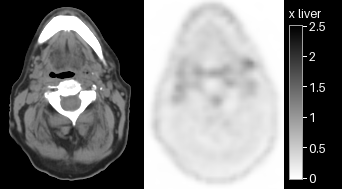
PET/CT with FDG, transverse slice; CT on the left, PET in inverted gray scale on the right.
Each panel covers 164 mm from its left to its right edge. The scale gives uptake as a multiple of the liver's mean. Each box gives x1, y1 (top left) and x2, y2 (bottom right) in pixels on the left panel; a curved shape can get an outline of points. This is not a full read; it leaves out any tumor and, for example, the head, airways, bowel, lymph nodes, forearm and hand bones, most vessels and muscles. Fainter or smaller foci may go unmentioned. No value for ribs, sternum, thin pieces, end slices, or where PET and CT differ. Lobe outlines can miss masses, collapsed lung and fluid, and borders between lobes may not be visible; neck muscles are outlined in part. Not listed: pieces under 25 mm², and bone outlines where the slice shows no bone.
Level of the upper cervical spine.
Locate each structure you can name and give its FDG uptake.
Cervical vertebrae (parts of two levels) at x1=68 y1=80 x2=79 y2=92 and x1=64 y1=82 x2=74 y2=94 and x1=45 y1=82 x2=65 y2=99 and x1=80 y1=91 x2=92 y2=96 and outline 93,92 94,99 77,115 73,123 66,115 57,111 49,101 58,100 64,111 74,112 81,106 81,97.